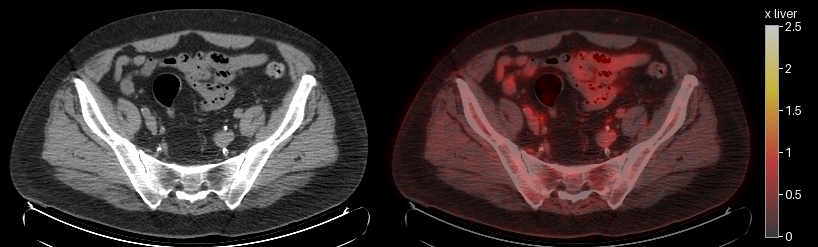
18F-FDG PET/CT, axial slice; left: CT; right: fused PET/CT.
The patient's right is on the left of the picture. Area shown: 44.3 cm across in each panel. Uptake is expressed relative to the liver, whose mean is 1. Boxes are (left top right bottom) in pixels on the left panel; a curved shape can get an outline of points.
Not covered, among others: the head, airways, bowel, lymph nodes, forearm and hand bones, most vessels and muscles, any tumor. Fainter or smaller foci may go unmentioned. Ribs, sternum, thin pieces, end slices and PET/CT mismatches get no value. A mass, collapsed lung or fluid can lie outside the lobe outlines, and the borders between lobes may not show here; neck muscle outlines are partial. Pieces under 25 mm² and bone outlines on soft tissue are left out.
The slice passes through the pelvis.
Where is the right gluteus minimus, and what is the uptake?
Outline 67,91 73,94 84,119 104,141 107,149 91,140 66,111 63,95; mean uptake 0.3 times the liver's.
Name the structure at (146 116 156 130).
Right iliac vein.
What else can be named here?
Right gluteus medius: (45 104 126 182); mean uptake 0.3 times the liver's
Right deep back muscles: (163 198 187 212); mean uptake 0.3 times the liver's
Left iliac vein: (220 131 234 143)
Right ilium: outline 75,79 83,83 107,125 138,152 144,172 159,199 154,208 135,189 112,147 86,122; mean uptake 0.5 times the liver's
Right iliac artery: (141 107 149 117)
Left gluteus maximus: (247 175 308 206); mean uptake 0.2 times the liver's
Right gluteus maximus: outline 61,170 87,175 119,188 135,197 139,207 130,210 73,188 56,176; mean uptake 0.2 times the liver's
Sacrum: (141 154 242 201); mean uptake 0.5 times the liver's
Left iliopsoas: outline 295,81 299,85 298,92 283,122 271,136 257,142 241,131 239,119 247,109 260,107 266,122 281,105; mean uptake 0.2 times the liver's
Left ilium: outline 306,75 312,76 315,82 305,99 299,124 270,152 239,203 233,208 229,207 225,199 240,173 245,155 279,129; mean uptake 0.4 times the liver's
Left gluteus minimus: (300 98 314 127) and (279 138 289 147)
Left deep back muscles: (197 197 221 212); mean uptake 0.4 times the liver's
Left gluteus medius: outline 321,101 328,105 332,117 333,156 326,162 285,172 267,183 257,183 267,163 310,126; mean uptake 0.2 times the liver's
Right iliopsoas: (90 86 140 138); mean uptake 0.3 times the liver's
Left iliac artery: (234 108 241 117)